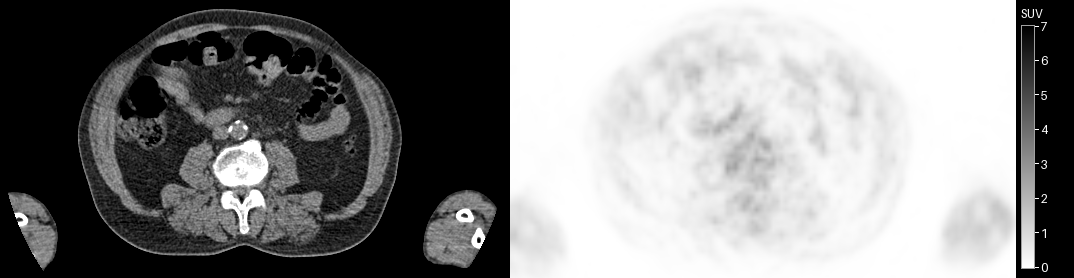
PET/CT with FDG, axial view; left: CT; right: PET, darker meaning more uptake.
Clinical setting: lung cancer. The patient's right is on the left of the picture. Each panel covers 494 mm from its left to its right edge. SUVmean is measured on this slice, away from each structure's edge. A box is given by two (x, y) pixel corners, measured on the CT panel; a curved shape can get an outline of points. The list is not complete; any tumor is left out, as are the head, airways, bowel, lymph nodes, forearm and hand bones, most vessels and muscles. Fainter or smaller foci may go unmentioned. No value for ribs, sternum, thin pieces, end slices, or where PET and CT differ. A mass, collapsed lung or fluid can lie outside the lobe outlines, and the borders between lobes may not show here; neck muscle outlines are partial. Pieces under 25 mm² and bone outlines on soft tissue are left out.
Abdomen.
Structures:
Aorta: (228, 121)-(247, 139); SUVmean 1.5
Inferior vena cava: (213, 126)-(227, 139)
Left deep back muscles: (251, 200)-(310, 240); SUVmean 0.7
Right deep back muscles: (173, 203)-(235, 239); SUVmean 0.7
Left psoas: (267, 143)-(296, 188); SUVmean 0.8
Right psoas: (180, 144)-(212, 188); SUVmean 0.7
Vertebrae (parts of two levels): (213, 141)-(267, 185) and (251, 190)-(264, 206) and (220, 192)-(232, 203) and (223, 195)-(258, 232); SUVmean 1.7